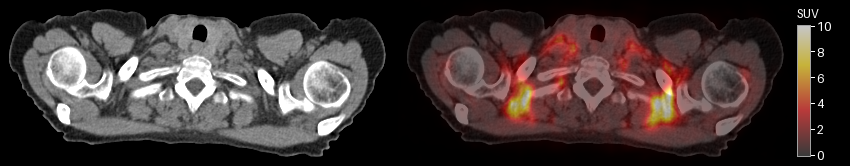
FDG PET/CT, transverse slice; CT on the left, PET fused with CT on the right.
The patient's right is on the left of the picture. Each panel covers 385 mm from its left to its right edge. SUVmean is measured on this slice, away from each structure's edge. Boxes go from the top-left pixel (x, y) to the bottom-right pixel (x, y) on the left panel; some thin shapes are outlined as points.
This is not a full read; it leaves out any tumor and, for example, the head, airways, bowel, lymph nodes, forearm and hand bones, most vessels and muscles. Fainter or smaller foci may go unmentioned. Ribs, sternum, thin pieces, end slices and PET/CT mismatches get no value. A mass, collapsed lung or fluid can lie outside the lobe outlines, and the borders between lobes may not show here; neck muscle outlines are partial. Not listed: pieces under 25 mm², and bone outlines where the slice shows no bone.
Lower neck and top of the chest.
On this slice:
Left thyroid lobe: (205, 25) to (220, 55)
Right thyroid lobe: (177, 23) to (196, 48)
Left deep back muscles: (197, 101) to (225, 127); SUVmean about 0.9
Right deep back muscles: (160, 98) to (186, 123); SUVmean about 0.9
Left clavicle: (258, 69) to (274, 94)
Right clavicle: (119, 57) to (137, 81)
Left humerus: (303, 61) to (349, 107); SUVmean about 0.4
Right humerus: (46, 47) to (86, 90); SUVmean about 0.5
Left scapula: (279, 85) to (317, 113) and (318, 116) to (342, 135); SUVmean about 0.7
Right scapula: (67, 74) to (111, 99) and (56, 104) to (70, 123); SUVmean about 0.8
Vertebrae (parts of three levels): (183, 55) to (211, 67) and (175, 68) to (217, 112) and (160, 88) to (172, 100) and (215, 92) to (226, 103)
Right ribs: (140, 67) to (177, 80) and (133, 85) to (159, 95)
Left ribs: (219, 73) to (245, 84) and (230, 92) to (248, 98)
An area of increased uptake lies in the lower neck, left of the midline, next to the left scapula and the left clavicle, covering (245, 60) to (289, 131); peak over SUV 10, where the scale ends. Increased uptake in the lower neck, right of the midline, next to the right clavicle and the right scapula covers (104, 56) to (137, 123) (peak over SUV 10, where the scale ends). A focus of increased uptake lies in the lower neck, right of the midline, next to a right rib and the spine, at (156, 73) to (168, 90); peak SUV 5.6 in this picture. Focal uptake in the lower neck, right of the midline, next to the right thyroid lobe, at (146, 33) to (180, 64): peak SUV 5.0 in this picture. Focal uptake in the lower neck, left of the midline, at (220, 39) to (248, 71): peak SUV 4.2 in this picture.